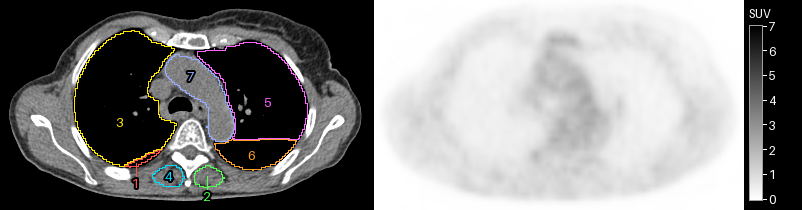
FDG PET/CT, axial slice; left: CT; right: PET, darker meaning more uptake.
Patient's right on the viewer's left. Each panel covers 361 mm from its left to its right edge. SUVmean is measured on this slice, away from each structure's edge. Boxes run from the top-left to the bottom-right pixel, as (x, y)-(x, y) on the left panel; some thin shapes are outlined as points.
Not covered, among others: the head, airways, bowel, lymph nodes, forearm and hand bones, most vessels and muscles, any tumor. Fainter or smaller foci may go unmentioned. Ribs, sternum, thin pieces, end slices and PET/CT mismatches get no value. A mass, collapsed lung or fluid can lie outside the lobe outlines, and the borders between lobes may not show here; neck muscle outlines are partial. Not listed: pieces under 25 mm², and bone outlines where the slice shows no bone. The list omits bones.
Thoracic level.
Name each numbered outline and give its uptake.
1: right lower lobe
2: left deep back muscles, SUVmean about 1.1
3: right upper lobe, SUVmean about 0.5
4: right deep back muscles, SUVmean about 1.1
5: left upper lobe, SUVmean about 0.5
6: left lower lobe, SUVmean about 0.6
7: aorta, SUVmean about 1.9